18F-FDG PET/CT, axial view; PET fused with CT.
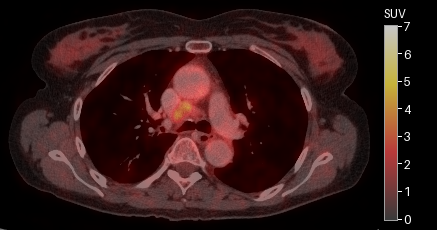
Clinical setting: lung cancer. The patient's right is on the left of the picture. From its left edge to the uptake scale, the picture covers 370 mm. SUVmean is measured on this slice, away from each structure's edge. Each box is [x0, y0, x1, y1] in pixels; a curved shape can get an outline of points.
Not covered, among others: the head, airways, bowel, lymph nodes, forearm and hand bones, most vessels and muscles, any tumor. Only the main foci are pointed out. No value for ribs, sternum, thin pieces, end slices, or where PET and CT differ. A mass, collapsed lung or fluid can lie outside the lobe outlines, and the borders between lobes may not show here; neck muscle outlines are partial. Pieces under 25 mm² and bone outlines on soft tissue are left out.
Chest.
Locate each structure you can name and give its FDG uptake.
The left lower lobe is at [215, 165, 268, 192]. The right lower lobe is at outline 161,157 162,159 153,172 139,181 121,182 115,179 125,176 132,169 137,173 144,173 156,165. The left upper lobe is at [209, 49, 307, 185], SUVmean 0.6. The right upper lobe is at [80, 51, 193, 179], SUVmean 0.6. The aorta is at [174, 65, 208, 98] and [205, 140, 231, 167], SUVmean 1.5. Pulmonary artery, [209, 91, 239, 139], SUVmean 1.5. Left deep back muscles, [189, 182, 220, 202], SUVmean 0.7. Right deep back muscles [151, 180, 179, 199]: SUVmean 0.7. The left scapula is at [282, 152, 331, 195]. The right scapula is at [49, 150, 102, 194]. Sternum at [186, 41, 211, 52]. Vertebra, [169, 137, 202, 165] and [168, 171, 200, 193], SUVmean 1.4. The right ribs are at [97, 63, 116, 84] and [74, 97, 82, 118] and [75, 137, 83, 156] and [137, 159, 168, 187] and [89, 169, 105, 185]. Left ribs at [251, 45, 279, 65] and [302, 86, 310, 108] and [295, 146, 307, 170] and [257, 183, 282, 199].
A focus of increased uptake lies in the chest, near the midline, at [173, 100, 192, 120]; peak SUV 4.0 in this picture.